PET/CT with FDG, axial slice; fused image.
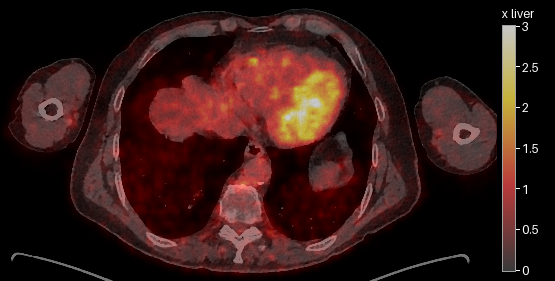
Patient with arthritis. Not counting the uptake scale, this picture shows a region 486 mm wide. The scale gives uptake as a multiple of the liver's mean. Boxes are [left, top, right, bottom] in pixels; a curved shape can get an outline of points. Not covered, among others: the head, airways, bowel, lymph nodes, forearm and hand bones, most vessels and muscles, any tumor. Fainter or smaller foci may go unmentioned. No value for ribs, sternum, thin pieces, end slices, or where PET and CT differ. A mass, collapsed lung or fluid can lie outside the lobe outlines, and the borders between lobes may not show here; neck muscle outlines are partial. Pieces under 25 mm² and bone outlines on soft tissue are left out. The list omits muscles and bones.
Level of the lung bases and upper abdomen.
Liver [151, 76, 226, 141]: mean uptake on this slice 0.9 times the whole liver's mean. The left lower lobe is at [264, 124, 374, 241], mean uptake 0.3 times the liver's. The right lower lobe is at [120, 119, 248, 238], mean uptake 0.3 times the liver's. Right middle lobe outline 203,36 225,36 229,46 205,72 184,72 177,83 155,87 147,101 147,118 131,126 121,126 121,101 141,68 166,45 178,39: mean uptake 0.2 times the liver's. Left upper lobe, [338, 70, 377, 129] and [330, 38, 343, 52], mean uptake 0.2 times the liver's. Spleen: [307, 161, 343, 187]. Myocardium outline 320,59 332,60 344,71 347,80 344,104 335,121 318,138 292,147 280,144 269,133 268,112 297,75: mean uptake 1.4 times the liver's. The right atrium is at [233, 102, 247, 116]. Left ventricle [288, 68, 339, 128]: mean uptake 2.1 times the liver's. The right ventricle is at [239, 48, 321, 111], mean uptake 1.0 times the liver's. The aorta is at [244, 157, 271, 184], mean uptake 0.8 times the liver's. Inferior vena cava [209, 116, 243, 138]: mean uptake 0.8 times the liver's.